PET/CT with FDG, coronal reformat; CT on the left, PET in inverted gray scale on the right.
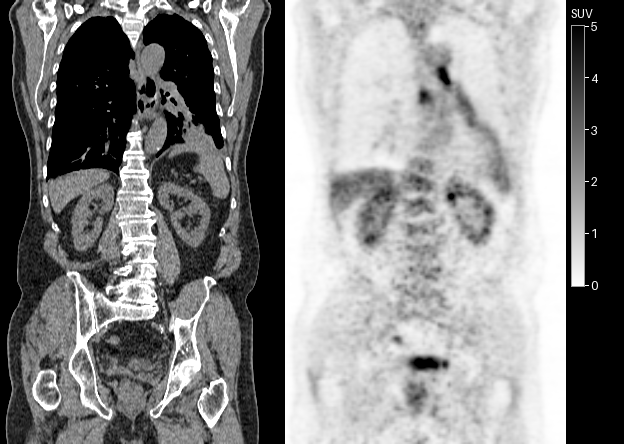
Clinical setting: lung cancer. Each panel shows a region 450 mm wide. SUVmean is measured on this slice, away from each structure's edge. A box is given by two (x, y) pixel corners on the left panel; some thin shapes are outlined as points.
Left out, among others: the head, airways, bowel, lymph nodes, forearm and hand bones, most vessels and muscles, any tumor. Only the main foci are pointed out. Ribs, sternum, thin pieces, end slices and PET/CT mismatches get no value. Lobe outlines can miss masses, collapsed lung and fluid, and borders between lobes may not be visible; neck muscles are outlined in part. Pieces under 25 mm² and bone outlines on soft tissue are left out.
The plane lies in the back part of the trunk.
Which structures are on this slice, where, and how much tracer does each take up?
Anatomy and uptake:
- Bladder: (141, 362)-(153, 368)
- Left kidney: (157, 182)-(209, 246); mean SUV 2.8
- Right kidney: (71, 184)-(113, 250); mean SUV 2.9
- Liver: (49, 169)-(108, 211); mean SUV 2.6
- Lower lobe of the left lung: outline (178, 88) (186, 97) (193, 97) (194, 99) (202, 96) (213, 97) (215, 115) (218, 120) (221, 137) (220, 147) (217, 147) (212, 135) (206, 132) (204, 122) (199, 117) (196, 118) (197, 121) (194, 121) (192, 116) (194, 118) (197, 116) (194, 111) (189, 110) and (164, 112)-(181, 145) and (156, 150)-(160, 154); mean SUV 0.7
- Lower lobe of the right lung: (47, 81)-(135, 177); mean SUV 0.6
- Upper lobe of the left lung: (143, 15)-(213, 98); mean SUV 0.5
- Upper lobe of the right lung: (57, 17)-(132, 100); mean SUV 0.5
- Spleen: (169, 137)-(229, 198); mean SUV 2.0
- Aorta: (144, 114)-(166, 153) and (140, 45)-(164, 76); mean SUV 1.9 outside the focus
- Portal or splenic vein: (190, 178)-(196, 183)
- Pulmonary artery: (169, 84)-(180, 98)
- Left gluteus medius: (204, 287)-(238, 374); mean SUV 0.8
- Right gluteus medius: (27, 275)-(72, 374); mean SUV 0.8
- Left gluteus minimus: (195, 320)-(213, 374); mean SUV 0.8
- Left psoas muscle: (153, 208)-(178, 280); mean SUV 0.9
- Left iliopsoas muscle: (175, 287)-(199, 316); mean SUV 0.8
- Right psoas muscle: (99, 210)-(117, 254); mean SUV 1.0
- Left iliac bone, acetabulum and ischium: outline (205, 275) (212, 277) (213, 284) (209, 297) (204, 303) (194, 326) (194, 346) (199, 354) (199, 368) (194, 371) (187, 385) (183, 386) (179, 394) (174, 396) (161, 410) (158, 417) (151, 417) (151, 408) (164, 398) (167, 389) (167, 378) (169, 377) (170, 365) (176, 349) (173, 332) (174, 320) (176, 317) (191, 317) (200, 306) (204, 295) (203, 277); mean SUV 1.0
- Right iliac bone, acetabulum and ischium: outline (67, 272) (77, 272) (84, 286) (92, 292) (91, 310) (95, 332) (86, 339) (86, 349) (91, 360) (99, 400) (104, 407) (110, 408) (109, 419) (104, 419) (94, 409) (82, 406) (80, 386) (69, 368) (71, 356) (76, 347) (77, 313) (75, 285) (71, 282); mean SUV 1.0
- Sacrum: (92, 292)-(156, 331); mean SUV 1.5
- Left clavicle: (189, 0)-(198, 6)
- Right clavicle: (74, 4)-(82, 12)
- Left femur: (197, 378)-(227, 428) and (184, 365)-(195, 379); mean SUV 0.5
- Right femur: (32, 371)-(59, 409); mean SUV 0.5
- Left humerus: (221, 0)-(248, 16); mean SUV 0.5
- Right humerus: (32, 0)-(55, 20); mean SUV 0.5
- Left scapula: outline (220, 7) (221, 7) (223, 12) (224, 13) (226, 13) (227, 15) (229, 15) (230, 17) (237, 17) (238, 19) (237, 21) (237, 23) (235, 26) (235, 29) (234, 30) (234, 36) (233, 37) (233, 42) (234, 43) (234, 53) (235, 54) (235, 70) (236, 71) (236, 81) (235, 82) (235, 93) (234, 94) (234, 102) (232, 103) (232, 113) (231, 115) (228, 115) (228, 107) (230, 106) (233, 100) (233, 96) (235, 93) (235, 81) (234, 80) (234, 75) (233, 74) (233, 69) (232, 68) (232, 64) (230, 61) (230, 56) (228, 53) (228, 47) (227, 46) (227, 39) (224, 33) (224, 28) (221, 22) (219, 20) (219, 15) (218, 13) (219, 12) (219, 9) and (203, 0)-(210, 12); mean SUV 0.9
- Right scapula: outline (54, 13) (56, 15) (56, 23) (45, 47) (41, 80) (36, 90) (36, 106) (41, 112) (39, 119) (35, 104) (35, 88) (40, 78) (44, 36) (38, 21) (48, 21) and (64, 4)-(72, 18); mean SUV 0.7
- Vertebrae (parts of 13 levels): (122, 0)-(128, 1) and (139, 0)-(147, 3) and (106, 0)-(126, 10) and outline (148, 0) (158, 1) (156, 5) (151, 6) (143, 13) (142, 20) (140, 18) (126, 16) (127, 13) (136, 13) (139, 10) (139, 4) (144, 4) and (122, 19)-(142, 35) and (127, 36)-(138, 46) and (128, 131)-(139, 136) and (126, 139)-(142, 153) and (122, 155)-(147, 173) and (118, 174)-(146, 194) and (116, 197)-(147, 218) and (120, 219)-(152, 241) and (122, 242)-(155, 261) and (132, 264)-(155, 284) and (113, 266)-(131, 274) and (106, 283)-(156, 306); mean SUV 2.2
- Right ribs: (116, 15)-(121, 23) and (71, 22)-(80, 31) and (57, 45)-(63, 53) and (53, 64)-(58, 74) and (50, 82)-(55, 91) and (50, 97)-(56, 108) and (48, 116)-(54, 126) and (46, 137)-(50, 149) and (43, 165)-(46, 175) and (43, 195)-(47, 205) and (52, 223)-(58, 229)
- Left ribs: (156, 0)-(169, 8) and (144, 19)-(146, 23) and (192, 19)-(201, 27) and (205, 34)-(212, 44) and (212, 51)-(216, 59) and (214, 66)-(218, 74) and (214, 82)-(219, 93) and (216, 103)-(221, 115) and (221, 126)-(224, 138) and (226, 157)-(229, 168) and (232, 197)-(234, 207) and (219, 227)-(224, 235)
On PET there is increased uptake at (126, 358)-(153, 368) and (158, 362)-(161, 366), in or next to the bladder (brightest of these: peak above the display maximum of SUV 5). On PET there is increased uptake at (162, 193)-(169, 199), in or next to the left kidney (peak above the display maximum of SUV 5). On PET there is increased uptake at (82, 238)-(83, 241), (86, 236)-(88, 239) and (101, 191)-(103, 194), in or next to the right kidney (brightest of these: SUV up to 4.3 here).
A focus of increased uptake lies at the edge of the aorta, at (153, 67)-(165, 85); peak above the display maximum of SUV 5. Focal uptake in the chest, near the midline, next to the lower lobe of the right lung, at (135, 92)-(144, 102): SUV up to 4.8 here.